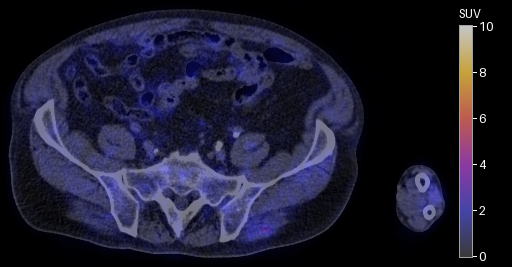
[18F]FDG PET/CT, axial view; PET fused with CT.
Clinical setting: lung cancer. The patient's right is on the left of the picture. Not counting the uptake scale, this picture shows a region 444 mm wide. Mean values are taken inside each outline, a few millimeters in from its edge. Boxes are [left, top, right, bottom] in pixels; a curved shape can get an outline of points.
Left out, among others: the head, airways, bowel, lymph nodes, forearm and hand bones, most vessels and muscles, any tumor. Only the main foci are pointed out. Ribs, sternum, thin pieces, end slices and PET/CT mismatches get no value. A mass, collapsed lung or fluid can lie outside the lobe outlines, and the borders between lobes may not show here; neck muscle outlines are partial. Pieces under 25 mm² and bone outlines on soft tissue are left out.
The slice passes through the pelvis.
| Structure | Location | Uptake |
|---|---|---|
| left iliac artery | [232, 126, 242, 137] | - |
| right iliac artery | [131, 123, 139, 131] | - |
| left iliac vein | [214, 149, 225, 160] | - |
| right iliac vein | [143, 141, 153, 152] | - |
| left deep back muscles | [185, 216, 214, 245] | SUVmean about 0.6 |
| right deep back muscles | [140, 212, 170, 242] | SUVmean about 0.5 |
| left gluteus maximus | [246, 213, 287, 237] | SUVmean about 1.9 |
| right gluteus maximus | [65, 201, 110, 231] | SUVmean about 0.9 |
| left gluteus medius | [254, 156, 333, 214] | SUVmean about 1.2 |
| right gluteus medius | outline 32,138 39,139 69,166 101,187 107,195 107,205 94,205 49,183 35,168 | SUVmean about 1.0 |
| left iliopsoas | [231, 127, 313, 178] | SUVmean about 0.8 |
| right iliopsoas | [58, 119, 133, 169] | SUVmean about 0.9 |
| left ilium | outline 317,118 335,138 330,154 321,162 266,186 253,199 238,234 220,242 220,210 240,191 243,178 249,183 262,183 298,166 311,149 | SUVmean about 1.0 |
| right ilium | outline 51,98 57,132 65,146 95,169 103,172 121,170 122,183 138,201 136,235 118,228 102,183 49,145 38,132 35,112 | SUVmean about 1.1 |
| sacrum | [122, 152, 242, 234] | SUVmean about 1.1 |